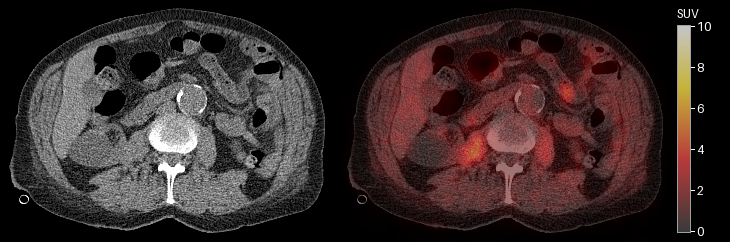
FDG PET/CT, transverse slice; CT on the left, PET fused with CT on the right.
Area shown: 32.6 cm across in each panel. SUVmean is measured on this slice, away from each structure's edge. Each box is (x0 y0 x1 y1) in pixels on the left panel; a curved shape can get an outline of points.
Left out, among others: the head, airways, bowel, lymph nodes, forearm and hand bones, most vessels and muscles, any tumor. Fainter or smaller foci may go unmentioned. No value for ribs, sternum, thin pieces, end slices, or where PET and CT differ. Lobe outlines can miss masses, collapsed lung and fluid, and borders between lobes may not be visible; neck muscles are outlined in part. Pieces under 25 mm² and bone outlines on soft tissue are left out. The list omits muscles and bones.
Abdominal level.
Structures:
Gallbladder: (81 81 102 104); mean SUV 1.6, below the liver
Right kidney: (81 127 122 166)
Liver: (52 48 94 158); mean SUV 1.9
Aorta: (177 85 206 113); mean SUV 1.5, below the liver
IVC: (157 101 174 112)
There is a focus of increased uptake over the right psoas muscle (SUV up to 4.9 here), at (129 139 141 158).
There is increased uptake outside the named organs at (226 89 231 94) (SUV up to 4.4 here).